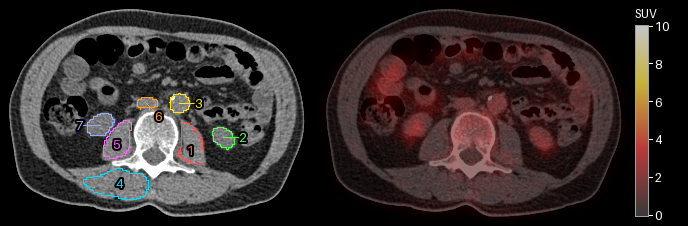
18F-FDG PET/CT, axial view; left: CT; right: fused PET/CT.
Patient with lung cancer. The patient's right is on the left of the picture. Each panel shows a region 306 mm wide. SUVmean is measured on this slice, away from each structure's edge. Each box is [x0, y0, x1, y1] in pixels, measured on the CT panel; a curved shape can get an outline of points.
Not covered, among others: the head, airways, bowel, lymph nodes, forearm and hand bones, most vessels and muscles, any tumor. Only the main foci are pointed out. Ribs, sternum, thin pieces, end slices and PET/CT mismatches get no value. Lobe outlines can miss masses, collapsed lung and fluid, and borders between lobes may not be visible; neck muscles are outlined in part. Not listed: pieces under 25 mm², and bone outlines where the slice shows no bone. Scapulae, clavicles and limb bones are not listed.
Abdomen.
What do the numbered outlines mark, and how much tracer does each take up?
1: left psoas muscle, mean SUV 0.7
2: left kidney, mean SUV 1.9
3: aorta, mean SUV 1.7
4: right paraspinal muscles, mean SUV 0.5
5: right psoas muscle, mean SUV 0.7
6: IVC
7: right kidney, mean SUV 2.1
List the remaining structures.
Left paraspinal muscles: [158, 174, 223, 203]; mean SUV 0.6
Vertebra: [111, 112, 193, 177]; mean SUV 1.7